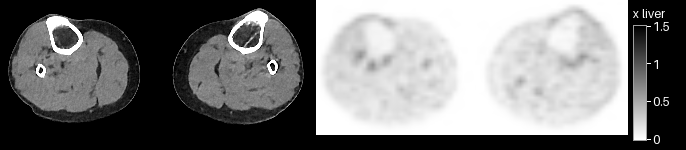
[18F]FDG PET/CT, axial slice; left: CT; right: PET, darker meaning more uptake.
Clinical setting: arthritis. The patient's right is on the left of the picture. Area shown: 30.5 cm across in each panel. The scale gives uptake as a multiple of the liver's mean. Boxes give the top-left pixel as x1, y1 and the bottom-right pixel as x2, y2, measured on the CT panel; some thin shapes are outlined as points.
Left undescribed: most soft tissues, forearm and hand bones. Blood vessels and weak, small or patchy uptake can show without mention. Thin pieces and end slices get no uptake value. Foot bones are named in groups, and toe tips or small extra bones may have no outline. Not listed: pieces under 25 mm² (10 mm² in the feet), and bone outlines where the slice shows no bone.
The slice passes through the lower legs.
| Structure | Location | Uptake |
|---|---|---|
| left fibula | x1=268 y1=60 x2=277 y2=74 | - |
| right fibula | x1=36 y1=64 x2=45 y2=77 | - |
| left tibia | x1=229 y1=10 x2=267 y2=54 | mean uptake 0.1 times the liver's |
| right tibia | x1=46 y1=15 x2=82 y2=54 | mean uptake 0.1 times the liver's |